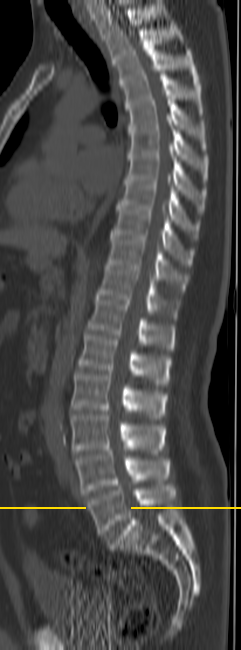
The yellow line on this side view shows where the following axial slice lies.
The line runs through the body of L5.
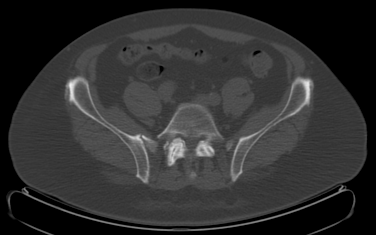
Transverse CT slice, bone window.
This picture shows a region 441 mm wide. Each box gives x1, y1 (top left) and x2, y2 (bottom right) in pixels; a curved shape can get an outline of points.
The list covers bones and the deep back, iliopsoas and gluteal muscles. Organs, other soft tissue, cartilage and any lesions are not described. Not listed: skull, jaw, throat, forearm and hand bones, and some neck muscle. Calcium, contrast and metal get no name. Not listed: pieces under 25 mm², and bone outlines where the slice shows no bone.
The L5 vertebra is at x1=158 y1=105 x2=221 y2=141 and x1=169 y1=143 x2=184 y2=163 and x1=196 y1=141 x2=209 y2=156. The left ilium is at outline 298,77 310,79 313,84 307,105 271,127 251,146 243,160 240,174 233,181 230,170 239,139 259,131 283,110 292,84. The right ilium is at outline 78,76 87,81 92,102 103,118 129,135 141,136 149,166 146,183 136,175 133,154 120,138 80,111 65,97 67,82. Sacrum: x1=142 y1=136 x2=156 y2=150 and x1=167 y1=140 x2=178 y2=158 and x1=205 y1=144 x2=215 y2=153 and x1=227 y1=142 x2=231 y2=148. The left deep back muscles are at x1=198 y1=159 x2=227 y2=188. Right deep back muscles at x1=152 y1=160 x2=186 y2=188. The right gluteus maximus is at x1=102 y1=171 x2=132 y2=184. Left gluteus medius: x1=246 y1=109 x2=309 y2=168. Right gluteus medius: x1=69 y1=109 x2=133 y2=170. Left psoas at x1=221 y1=79 x2=251 y2=114. Left iliacus: outline 288,87 286,102 278,114 249,133 241,132 241,128 251,117 275,103. Right psoas at x1=125 y1=83 x2=159 y2=119. Right iliacus: outline 94,95 104,107 126,114 138,125 139,130 129,132 107,119 97,107.